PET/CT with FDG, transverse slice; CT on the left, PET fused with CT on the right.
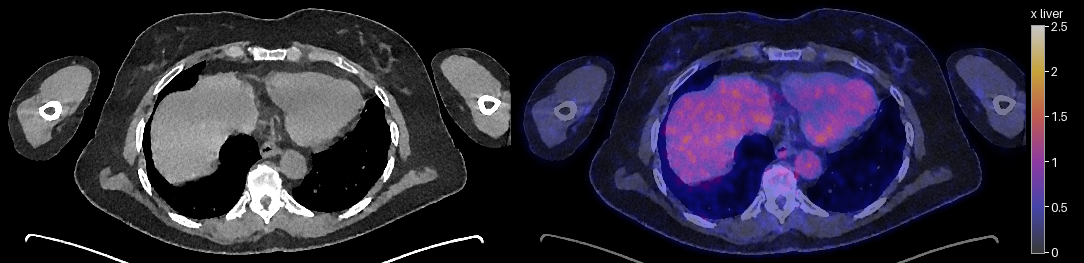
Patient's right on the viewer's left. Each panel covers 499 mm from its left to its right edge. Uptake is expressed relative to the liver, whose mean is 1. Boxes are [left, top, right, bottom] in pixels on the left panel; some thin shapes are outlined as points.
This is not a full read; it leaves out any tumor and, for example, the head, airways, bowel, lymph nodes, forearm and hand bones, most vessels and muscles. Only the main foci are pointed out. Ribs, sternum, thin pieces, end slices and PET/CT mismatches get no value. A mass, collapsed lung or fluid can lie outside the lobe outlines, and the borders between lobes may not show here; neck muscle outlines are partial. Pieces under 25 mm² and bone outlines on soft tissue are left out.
Lower chest and upper abdomen.
Anatomy and uptake:
- Liver: [151, 72, 260, 185]; mean uptake on this slice 1.0 times the whole liver's mean
- Left lower lobe: [292, 97, 391, 211]; mean uptake 0.2 times the liver's
- Right lower lobe: outline 146,128 151,168 172,191 190,194 192,191 183,187 213,180 223,166 221,151 231,138 241,135 253,138 260,157 248,167 242,191 225,213 204,219 185,216 166,203 146,174 142,142; mean uptake 0.3 times the liver's
- Right middle lobe: outline 200,62 202,65 197,69 196,77 191,84 171,88 158,97 163,86 175,75
- Myocardium: outline 333,79 353,82 363,95 363,106 335,137 321,145 303,145 285,129 285,110 311,90; mean uptake 0.7 times the liver's
- Left ventricle: [294, 87, 355, 134]; mean uptake 0.9 times the liver's
- Right ventricle: [265, 70, 332, 111]; mean uptake 0.7 times the liver's
- Aorta: [280, 149, 306, 179]; mean uptake 0.9 times the liver's
- Inferior vena cava: [231, 112, 257, 133]; mean uptake 1.0 times the liver's
- Left deep back muscles: [271, 212, 322, 234]; mean uptake 0.3 times the liver's
- Right deep back muscles: [216, 213, 262, 238]; mean uptake 0.3 times the liver's
- Left humerus: [478, 95, 502, 114]; mean uptake 0.1 times the liver's
- Right humerus: [37, 100, 61, 120]; mean uptake 0.1 times the liver's
- Sternum: [253, 48, 285, 59]
- Vertebrae (parts of two levels): [248, 166, 282, 208] and [251, 207, 278, 222]; mean uptake 0.7 times the liver's
- Right ribs: [153, 67, 179, 95] and [136, 121, 144, 152] and [139, 170, 152, 195] and [223, 192, 249, 220] and [171, 213, 201, 226]
- Left ribs: [336, 58, 358, 72] and [376, 89, 389, 106] and [391, 124, 398, 146] and [384, 159, 393, 182] and outline 282,190 298,204 313,212 315,216 295,212 282,199 and [337, 199, 369, 218]